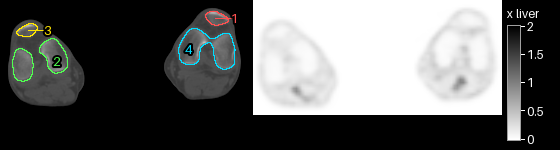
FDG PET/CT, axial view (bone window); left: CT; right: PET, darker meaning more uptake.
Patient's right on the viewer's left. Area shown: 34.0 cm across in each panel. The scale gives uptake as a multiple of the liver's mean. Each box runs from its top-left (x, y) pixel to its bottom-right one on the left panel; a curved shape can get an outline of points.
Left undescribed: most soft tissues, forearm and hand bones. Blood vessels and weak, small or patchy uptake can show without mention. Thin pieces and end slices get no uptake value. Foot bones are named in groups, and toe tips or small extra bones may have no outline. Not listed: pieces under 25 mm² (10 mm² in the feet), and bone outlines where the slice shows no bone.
Level of the knees.
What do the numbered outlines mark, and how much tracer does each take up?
1: left patella, mean uptake 0.1 times the liver's
2: right femur, mean uptake 0.1 times the liver's
3: right patella, mean uptake 0.1 times the liver's
4: left femur, mean uptake 0.1 times the liver's